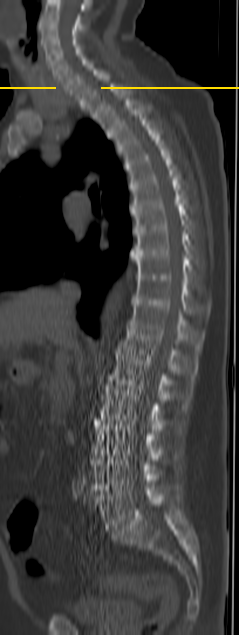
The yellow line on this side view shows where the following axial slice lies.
The line crosses the C7 vertebral body.
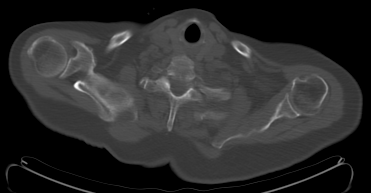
CT, axial slice, bone window.
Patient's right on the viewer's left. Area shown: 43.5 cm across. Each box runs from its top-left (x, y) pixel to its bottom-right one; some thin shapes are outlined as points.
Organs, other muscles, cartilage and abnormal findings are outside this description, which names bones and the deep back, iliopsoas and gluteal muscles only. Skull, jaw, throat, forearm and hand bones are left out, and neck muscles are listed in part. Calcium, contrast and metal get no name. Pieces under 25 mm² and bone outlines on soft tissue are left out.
Part of C6: (173, 56) to (192, 64). C7 at (166, 62) to (196, 80). Part of T1: outline (158, 79) (166, 80) (170, 91) (177, 97) (193, 88) (203, 98) (202, 101) (188, 100) (181, 104) (169, 130) (168, 96) (163, 91) (150, 92) (144, 88) (147, 80). Part of T2: (195, 113) to (201, 119). The left rib 1 is at (201, 86) to (229, 99). The left rib 2 is at (195, 106) to (223, 118). Right rib 1 at (140, 79) to (148, 84). Left clavicle at (234, 42) to (251, 57). Right clavicle: (108, 31) to (130, 50). Left humerus at (287, 74) to (327, 114). Right humerus at (28, 37) to (67, 76). The left scapula is at outline (286, 96) (288, 105) (298, 115) (281, 116) (262, 132) (231, 138) (218, 147) (230, 136) (247, 133) (254, 124) (262, 127) (268, 122) (275, 106). Right scapula: outline (74, 41) (82, 43) (91, 52) (94, 74) (130, 91) (128, 92) (133, 95) (131, 108) (126, 106) (113, 119) (104, 119) (91, 98) (73, 86) (87, 74) (83, 69) (60, 77) (67, 61) (78, 52). Left paraspinal muscles: (177, 104) to (195, 130). The right paraspinal muscles are at (147, 93) to (167, 121).